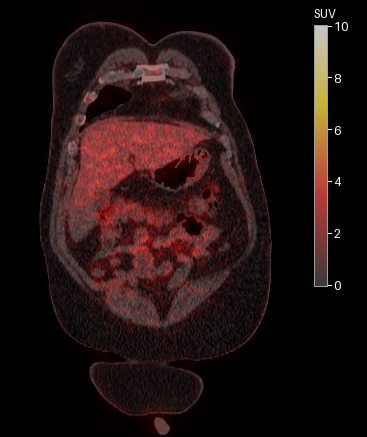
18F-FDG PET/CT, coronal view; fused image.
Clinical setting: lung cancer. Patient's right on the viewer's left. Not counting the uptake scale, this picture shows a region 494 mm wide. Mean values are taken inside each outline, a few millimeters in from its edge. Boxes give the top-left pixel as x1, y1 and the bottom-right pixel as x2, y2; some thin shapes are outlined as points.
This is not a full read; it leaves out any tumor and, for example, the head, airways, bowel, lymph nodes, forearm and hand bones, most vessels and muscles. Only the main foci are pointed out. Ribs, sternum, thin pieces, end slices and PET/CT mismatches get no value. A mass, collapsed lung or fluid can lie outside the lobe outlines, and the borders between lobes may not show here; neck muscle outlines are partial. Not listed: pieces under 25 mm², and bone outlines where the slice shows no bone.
The plane lies in the front part of the trunk.
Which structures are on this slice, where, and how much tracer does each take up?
| Structure | Location | Uptake |
|---|---|---|
| gallbladder | x1=93 y1=188 x2=109 y2=207 | SUVmean 1.8 |
| liver | x1=68 y1=118 x2=206 y2=241 | SUVmean 2.4 |
| right middle lobe | x1=86 y1=88 x2=129 y2=121 | SUVmean 0.4 |
| stomach | x1=151 y1=148 x2=210 y2=190 | SUVmean 1.2; in or next to it: peak SUV 4.1 in this picture |
| sternum | x1=141 y1=64 x2=164 y2=82 | - |
| right ribs | x1=98 y1=73 x2=111 y2=82 and x1=83 y1=92 x2=95 y2=100 and x1=74 y1=114 x2=84 y2=125 and x1=68 y1=144 x2=75 y2=151 | - |